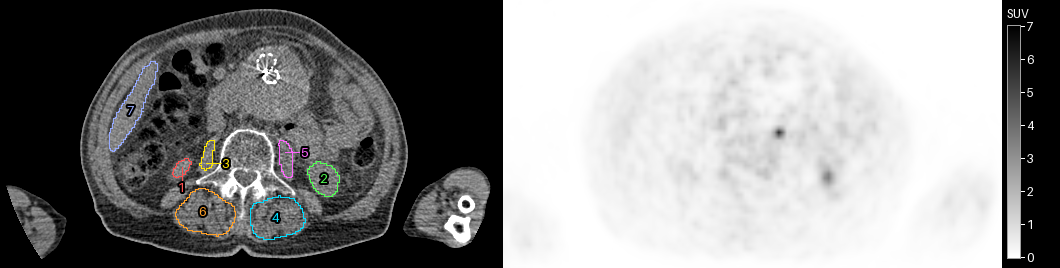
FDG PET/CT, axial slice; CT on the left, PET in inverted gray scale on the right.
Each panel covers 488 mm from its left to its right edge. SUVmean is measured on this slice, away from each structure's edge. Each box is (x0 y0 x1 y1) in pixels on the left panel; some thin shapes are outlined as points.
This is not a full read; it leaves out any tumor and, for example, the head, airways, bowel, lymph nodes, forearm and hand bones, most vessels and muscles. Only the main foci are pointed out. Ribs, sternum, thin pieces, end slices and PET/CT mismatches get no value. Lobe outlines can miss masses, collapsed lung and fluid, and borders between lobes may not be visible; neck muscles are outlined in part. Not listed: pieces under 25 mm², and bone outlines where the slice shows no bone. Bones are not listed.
Abdomen.
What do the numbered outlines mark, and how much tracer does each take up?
1: right kidney
2: left kidney, SUVmean 1.8
3: right psoas
4: left deep back muscles, SUVmean 0.4
5: left psoas, SUVmean 0.6
6: right deep back muscles, SUVmean 0.4
7: liver